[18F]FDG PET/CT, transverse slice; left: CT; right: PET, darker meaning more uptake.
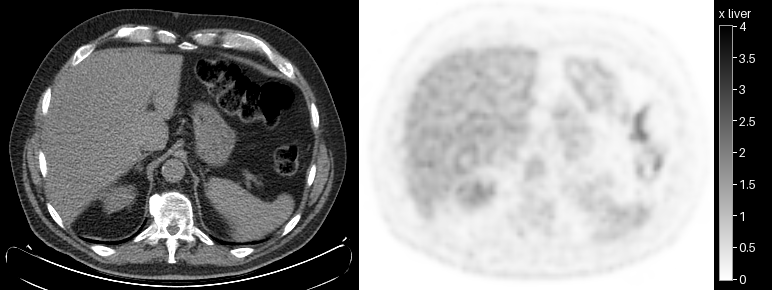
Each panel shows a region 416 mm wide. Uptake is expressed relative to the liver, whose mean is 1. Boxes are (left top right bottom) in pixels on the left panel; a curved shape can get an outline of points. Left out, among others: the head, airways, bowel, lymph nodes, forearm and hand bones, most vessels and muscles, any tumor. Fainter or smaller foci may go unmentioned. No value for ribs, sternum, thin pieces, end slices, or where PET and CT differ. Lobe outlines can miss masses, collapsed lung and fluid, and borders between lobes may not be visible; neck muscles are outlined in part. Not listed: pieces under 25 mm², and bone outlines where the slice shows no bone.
Abdomen.
On this slice:
Left adrenal gland: (201 172 204 180)
Right adrenal gland: (135 153 148 171)
Right kidney: (103 185 134 212); mean uptake 1.3 times the liver's
Liver: (42 48 182 221); mean uptake on this slice 1.0 times the whole liver's mean
Spleen: (206 177 294 239); mean uptake 0.8 times the liver's
Stomach: (192 103 235 165); mean uptake 0.7 times the liver's
Aorta: (162 158 185 182); mean uptake 0.9 times the liver's
Inferior vena cava: (141 138 157 151)
Portal and splenic vein: (242 170 259 185)
Left deep back muscles: (177 245 229 264); mean uptake 0.3 times the liver's
Right deep back muscles: (119 244 166 261); mean uptake 0.3 times the liver's
Sternum: (180 43 192 48)
Vertebrae (parts of two levels): (146 193 194 244) and (167 241 177 261); mean uptake 0.6 times the liver's
Right ribs: (73 51 84 64) and (43 89 49 112) and (40 153 45 175) and (48 205 62 226) and (134 224 154 241) and (92 246 113 254)
Left ribs: (312 105 318 126) and (308 166 315 185) and (283 216 299 235) and (193 227 212 244) and (231 249 252 256)